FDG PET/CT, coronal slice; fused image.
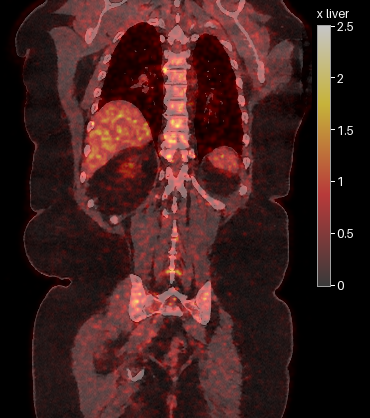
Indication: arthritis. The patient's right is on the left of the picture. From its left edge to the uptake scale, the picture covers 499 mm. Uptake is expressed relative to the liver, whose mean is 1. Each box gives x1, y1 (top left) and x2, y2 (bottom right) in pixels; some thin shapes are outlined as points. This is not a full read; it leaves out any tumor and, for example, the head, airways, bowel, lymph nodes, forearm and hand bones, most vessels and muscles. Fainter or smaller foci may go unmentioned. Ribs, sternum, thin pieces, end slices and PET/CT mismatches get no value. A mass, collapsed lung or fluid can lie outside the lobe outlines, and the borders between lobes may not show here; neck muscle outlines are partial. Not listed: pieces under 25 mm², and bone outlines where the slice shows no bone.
The plane lies in the back part of the trunk.
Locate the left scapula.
Outline 218,0 221,7 229,11 234,11 238,7 239,0 244,0 242,9 238,11 237,20 254,45 258,59 263,63 262,82 258,78 257,58 250,41 232,16 221,10 217,3.
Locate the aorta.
At x1=192 y1=80 x2=196 y2=87.
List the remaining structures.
Right ischium: x1=127 y1=368 x2=140 y2=381
Left gluteus medius: x1=214 y1=295 x2=217 y2=298
Left ilium: x1=196 y1=282 x2=209 y2=323; mean uptake 0.8 times the liver's
Sacrum: x1=142 y1=287 x2=201 y2=322; mean uptake 0.7 times the liver's
Right ilium: x1=128 y1=274 x2=145 y2=321; mean uptake 0.8 times the liver's
Right gluteus maximus: x1=75 y1=315 x2=132 y2=417; mean uptake 0.3 times the liver's
Right gluteus medius: x1=108 y1=278 x2=130 y2=328; mean uptake 0.5 times the liver's
Left gluteus maximus: x1=200 y1=309 x2=240 y2=417; mean uptake 0.3 times the liver's
Left lower lobe: x1=193 y1=45 x2=242 y2=159; mean uptake 0.3 times the liver's
Liver: x1=86 y1=100 x2=151 y2=174; here 1.0 times the whole liver's mean
Left ribs: x1=204 y1=23 x2=213 y2=27 and x1=191 y1=34 x2=197 y2=40 and x1=221 y1=40 x2=231 y2=49 and x1=185 y1=50 x2=189 y2=57 and x1=230 y1=60 x2=236 y2=69 and x1=235 y1=78 x2=241 y2=88 and x1=237 y1=96 x2=243 y2=105 and x1=241 y1=113 x2=246 y2=122 and x1=243 y1=134 x2=248 y2=145 and x1=188 y1=149 x2=193 y2=158 and x1=243 y1=158 x2=248 y2=168 and outline 191,176 196,180 196,183 205,194 214,200 220,201 224,205 223,207 216,209 202,197 194,187 and x1=239 y1=185 x2=246 y2=194
Right ribs: x1=147 y1=19 x2=157 y2=24 and x1=113 y1=31 x2=123 y2=42 and x1=160 y1=35 x2=164 y2=40 and x1=164 y1=50 x2=167 y2=57 and x1=103 y1=54 x2=109 y2=63 and x1=97 y1=71 x2=104 y2=80 and x1=94 y1=89 x2=99 y2=95 and x1=91 y1=104 x2=96 y2=113 and x1=87 y1=121 x2=93 y2=130 and x1=84 y1=145 x2=89 y2=155 and x1=159 y1=170 x2=163 y2=179 and x1=80 y1=171 x2=84 y2=182 and x1=88 y1=199 x2=93 y2=207 and x1=110 y1=217 x2=116 y2=223
Vertebrae (parts of 17 levels): x1=174 y1=0 x2=179 y2=4 and x1=175 y1=13 x2=179 y2=20 and x1=159 y1=19 x2=165 y2=27 and x1=168 y1=25 x2=182 y2=34 and x1=168 y1=34 x2=188 y2=43 and x1=165 y1=51 x2=186 y2=67 and x1=166 y1=69 x2=186 y2=82 and x1=165 y1=84 x2=186 y2=98 and x1=165 y1=100 x2=186 y2=113 and x1=165 y1=115 x2=188 y2=130 and x1=161 y1=131 x2=188 y2=147 and x1=166 y1=148 x2=174 y2=160 and x1=182 y1=150 x2=187 y2=160 and x1=166 y1=165 x2=188 y2=193 and x1=161 y1=185 x2=167 y2=198 and x1=182 y1=188 x2=186 y2=197 and x1=171 y1=196 x2=176 y2=211 and x1=163 y1=209 x2=165 y2=213 and x1=165 y1=210 x2=167 y2=214 and x1=172 y1=219 x2=177 y2=236 and x1=169 y1=238 x2=174 y2=252 and x1=169 y1=255 x2=174 y2=268 and x1=170 y1=270 x2=173 y2=282; mean uptake 1.0 times the liver's
Right deep back muscles: x1=132 y1=201 x2=170 y2=291 and x1=155 y1=1 x2=173 y2=30; mean uptake 0.4 times the liver's
Spleen: x1=208 y1=146 x2=237 y2=172; mean uptake 0.8 times the liver's
Left deep back muscles: x1=176 y1=190 x2=215 y2=294 and x1=180 y1=5 x2=195 y2=33; mean uptake 0.3 times the liver's
Right lower lobe: x1=98 y1=54 x2=163 y2=145; mean uptake 0.3 times the liver's
Right scapula: outline 104,0 113,1 114,3 125,0 104,11 92,40 87,43 85,40 86,31 90,26 94,26 98,22 105,5; mean uptake 0.5 times the liver's
Right upper lobe: x1=109 y1=23 x2=160 y2=63; mean uptake 0.3 times the liver's
Left upper lobe: x1=196 y1=34 x2=220 y2=48